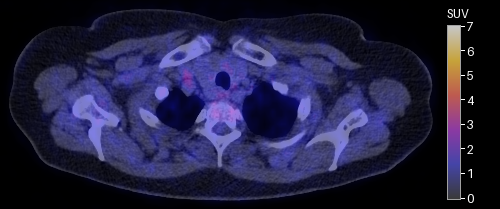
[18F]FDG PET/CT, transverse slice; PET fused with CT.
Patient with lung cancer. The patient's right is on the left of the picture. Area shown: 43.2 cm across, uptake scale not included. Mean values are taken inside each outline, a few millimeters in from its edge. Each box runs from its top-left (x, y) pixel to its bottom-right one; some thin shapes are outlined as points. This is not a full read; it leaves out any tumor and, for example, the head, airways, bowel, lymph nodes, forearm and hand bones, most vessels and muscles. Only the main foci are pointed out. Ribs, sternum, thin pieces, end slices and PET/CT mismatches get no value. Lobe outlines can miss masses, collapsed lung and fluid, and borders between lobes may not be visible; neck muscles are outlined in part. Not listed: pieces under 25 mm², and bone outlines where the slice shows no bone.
Lower neck and top of the chest.
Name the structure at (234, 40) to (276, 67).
Left clavicle, SUVmean about 0.9.
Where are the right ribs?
At (156, 88) to (167, 98) and (141, 110) to (160, 126) and (196, 111) to (204, 120).
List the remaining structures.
Right deep back muscles: (184, 136) to (215, 161); SUVmean about 0.9
Right scapula: outline (86, 95) (92, 96) (102, 109) (119, 116) (115, 126) (105, 127) (101, 132) (102, 159) (88, 135) (91, 123) (73, 113) (73, 106); SUVmean about 1.3
Left scapula: outline (357, 108) (365, 113) (367, 120) (348, 133) (347, 143) (335, 167) (330, 169) (335, 152) (333, 144) (324, 140) (311, 142); SUVmean about 1.0
Left deep back muscles: (225, 139) to (255, 166); SUVmean about 0.8
Left thyroid lobe: (221, 57) to (245, 86); SUVmean about 1.5
Left upper lobe: (244, 87) to (297, 135); SUVmean about 0.6
Right thyroid lobe: (197, 57) to (220, 88); SUVmean about 1.3
Left ribs: (273, 84) to (287, 94) and (298, 99) to (309, 120) and (268, 133) to (303, 147)
Right humerus: (69, 92) to (85, 105)
Vertebra: outline (219, 104) (229, 105) (234, 110) (235, 126) (216, 121) (210, 130) (218, 136) (240, 131) (238, 137) (224, 145) (220, 164) (215, 144) (206, 135) (193, 132) (204, 126) (208, 110); SUVmean about 1.6
Right clavicle: (158, 38) to (208, 69); SUVmean about 1.2
Right upper lobe: (159, 91) to (201, 127); SUVmean about 0.6